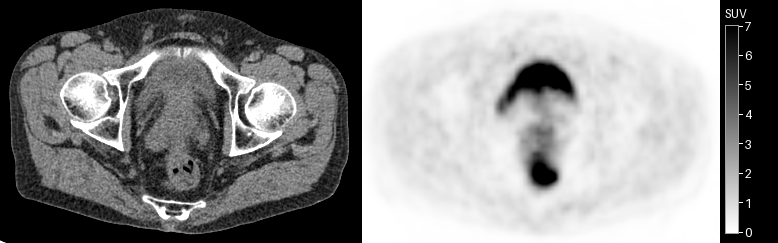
FDG PET/CT, axial slice; left: CT; right: PET, darker meaning more uptake.
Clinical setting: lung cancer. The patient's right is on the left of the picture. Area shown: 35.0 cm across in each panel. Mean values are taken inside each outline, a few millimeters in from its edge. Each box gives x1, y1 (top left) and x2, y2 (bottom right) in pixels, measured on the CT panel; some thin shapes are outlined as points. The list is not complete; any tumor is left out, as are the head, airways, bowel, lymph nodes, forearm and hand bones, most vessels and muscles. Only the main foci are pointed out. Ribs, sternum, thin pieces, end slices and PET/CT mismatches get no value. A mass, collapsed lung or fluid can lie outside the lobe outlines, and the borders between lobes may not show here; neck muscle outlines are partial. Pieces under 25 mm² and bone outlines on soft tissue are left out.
Pelvis.
| Structure | Location | Uptake |
|---|---|---|
| urinary bladder | x1=144 y1=57 x2=214 y2=100 | peak above SUV 7, the top of the scale |
| left femoral artery | x1=249 y1=51 x2=259 y2=60 | - |
| right femoral artery | x1=103 y1=41 x2=112 y2=50 | - |
| left femoral vein | x1=241 y1=57 x2=248 y2=67 | - |
| left gluteus maximus | x1=207 y1=154 x2=326 y2=216 | SUVmean 0.8 |
| right gluteus maximus | x1=30 y1=141 x2=143 y2=216 | SUVmean 0.8 |
| left gluteus medius | x1=297 y1=112 x2=328 y2=154 | SUVmean 0.9 |
| right gluteus medius | x1=20 y1=78 x2=54 y2=140 | SUVmean 0.9 |
| left gluteus minimus | outline 310,94 314,97 311,124 296,139 287,142 287,135 306,111 | - |
| right gluteus minimus | outline 46,97 68,120 72,130 64,130 47,113 | - |
| left iliopsoas | x1=247 y1=55 x2=291 y2=79 | SUVmean 0.8 |
| right iliopsoas | x1=72 y1=43 x2=109 y2=65 | SUVmean 0.9 |
| left hip bone | outline 187,48 209,49 227,69 254,80 251,88 254,90 250,88 237,98 240,117 246,123 248,117 257,125 280,131 279,136 262,147 230,156 232,117 229,94 203,62 194,56 184,56 | SUVmean 0.8 |
| right ilium, acetabulum and superior pubic ramus | outline 170,48 169,54 155,60 145,76 135,80 129,88 120,131 123,150 76,127 80,118 95,117 104,111 108,114 117,104 117,88 101,77 104,77 104,72 134,65 155,49 | SUVmean 0.9 |
| coccyx or lowest sacrum | x1=143 y1=195 x2=205 y2=219 | SUVmean 0.7 |
| left femur | x1=245 y1=82 x2=296 y2=131 | SUVmean 0.6 |
| right femur | x1=60 y1=72 x2=110 y2=121 | SUVmean 0.5 |
Further areas of uptake in the abdomen or pelvis: x1=167 y1=145 x2=195 y2=187 and x1=175 y1=129 x2=185 y2=135; highest among them: peak above SUV 7, the top of the scale.